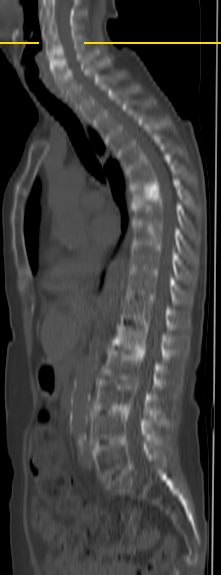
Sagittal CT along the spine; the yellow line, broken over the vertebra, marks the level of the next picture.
The slice is at C4.
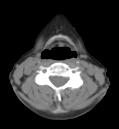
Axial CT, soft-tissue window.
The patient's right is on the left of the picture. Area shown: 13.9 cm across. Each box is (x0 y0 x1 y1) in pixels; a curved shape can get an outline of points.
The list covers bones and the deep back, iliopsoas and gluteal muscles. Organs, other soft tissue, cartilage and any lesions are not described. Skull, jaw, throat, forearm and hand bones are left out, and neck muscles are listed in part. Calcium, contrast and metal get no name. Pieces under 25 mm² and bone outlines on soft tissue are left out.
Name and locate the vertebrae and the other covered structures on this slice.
The C4 vertebra is at (36 63 81 99).